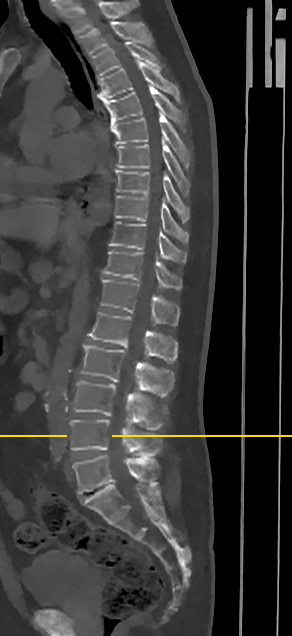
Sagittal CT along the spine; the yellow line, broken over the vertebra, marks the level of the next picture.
The slice is at L4.
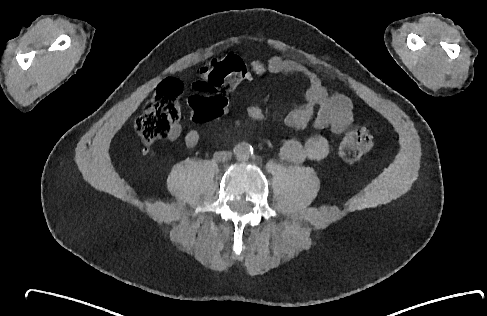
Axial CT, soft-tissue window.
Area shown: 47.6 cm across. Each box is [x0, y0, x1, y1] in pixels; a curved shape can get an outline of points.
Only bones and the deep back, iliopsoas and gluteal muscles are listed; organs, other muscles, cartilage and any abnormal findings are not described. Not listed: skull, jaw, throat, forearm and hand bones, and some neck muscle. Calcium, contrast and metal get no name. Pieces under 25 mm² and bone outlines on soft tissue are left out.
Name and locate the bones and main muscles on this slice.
L4 vertebra at outline 235,165 260,169 268,182 266,204 271,211 269,216 262,213 257,222 244,225 238,256 233,241 233,223 222,217 220,211 196,210 215,204 222,175. Left deep back muscles: [246, 220, 308, 271]. Right deep back muscles: [172, 215, 231, 268]. Left psoas: [269, 163, 314, 208]. The right psoas is at [171, 160, 217, 202].